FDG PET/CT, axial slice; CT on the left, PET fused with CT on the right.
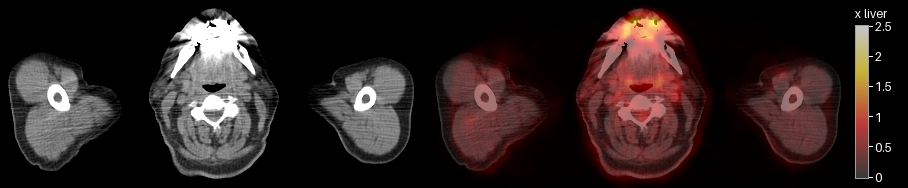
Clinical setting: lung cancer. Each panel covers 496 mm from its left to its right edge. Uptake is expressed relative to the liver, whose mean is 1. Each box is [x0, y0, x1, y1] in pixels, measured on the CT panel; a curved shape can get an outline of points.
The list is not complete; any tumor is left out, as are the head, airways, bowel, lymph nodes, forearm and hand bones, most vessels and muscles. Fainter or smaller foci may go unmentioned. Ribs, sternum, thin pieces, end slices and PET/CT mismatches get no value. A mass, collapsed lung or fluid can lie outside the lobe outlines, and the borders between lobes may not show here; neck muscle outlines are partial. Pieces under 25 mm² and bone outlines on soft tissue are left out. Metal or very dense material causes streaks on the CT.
Level of the middle cervical spine.
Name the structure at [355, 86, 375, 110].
Left humerus, about 0.4 x liver.
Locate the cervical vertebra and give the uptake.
At [192, 95, 237, 130] and [189, 101, 196, 106]; about 0.5 x liver.
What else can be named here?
Right humerus: [47, 84, 68, 110]; about 0.4 x liver
There is a focus of increased uptake at the level of the middle of the neck, over 4 cm in front of the spine (up to 1.8 x liver), at [220, 18, 233, 28]. A focus of increased uptake lies at the level of the middle of the neck, over 4 cm in front of the spine, at [196, 18, 213, 36]; up to 1.7 x liver. There is a focus of increased uptake at the level of the middle of the neck, over 4 cm in front of the spine, near the midline (up to 1.4 x liver), at [215, 30, 224, 37].